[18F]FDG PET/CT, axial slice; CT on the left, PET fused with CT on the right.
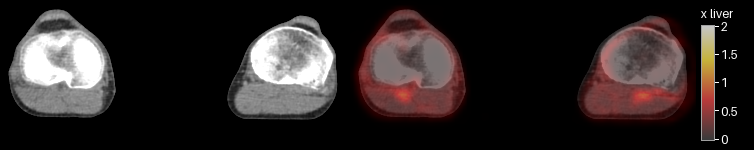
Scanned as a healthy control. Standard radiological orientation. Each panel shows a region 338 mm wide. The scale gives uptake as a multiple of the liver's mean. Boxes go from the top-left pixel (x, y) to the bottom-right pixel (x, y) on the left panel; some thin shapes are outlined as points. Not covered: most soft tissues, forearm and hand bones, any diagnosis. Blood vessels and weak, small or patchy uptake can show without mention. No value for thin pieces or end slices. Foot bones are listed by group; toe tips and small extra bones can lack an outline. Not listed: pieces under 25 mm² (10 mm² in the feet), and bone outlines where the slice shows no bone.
At or near the knees.
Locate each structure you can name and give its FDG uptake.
| Structure | Location | Uptake |
|---|---|---|
| left tibia | (251, 27) to (332, 88) | mean uptake 0.1 times the liver's |
| right tibia | (21, 31) to (103, 88) | mean uptake 0.1 times the liver's |